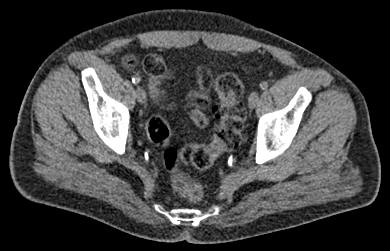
Transverse CT slice, soft-tissue window.
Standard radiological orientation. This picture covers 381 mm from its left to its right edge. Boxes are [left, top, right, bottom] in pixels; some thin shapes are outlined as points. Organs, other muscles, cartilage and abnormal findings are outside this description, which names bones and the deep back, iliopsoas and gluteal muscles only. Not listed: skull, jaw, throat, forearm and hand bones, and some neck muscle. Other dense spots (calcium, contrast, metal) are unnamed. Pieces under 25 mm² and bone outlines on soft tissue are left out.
The slice passes through the pelvis.
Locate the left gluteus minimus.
Outline 321,93 329,97 322,123 299,153 286,157.
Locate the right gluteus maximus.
Outline 38,140 46,141 67,157 97,167 122,181 152,210 154,217 149,222 133,219 111,203 41,176 35,162.
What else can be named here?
Right ilium: [83, 69, 128, 154]
Right iliopsoas: [78, 55, 134, 105]
Right gluteus minimus: [63, 72, 98, 142]
Left gluteus medius: outline 338,97 345,98 351,109 351,122 340,146 340,160 302,176 273,176 275,170 284,164 299,160 323,136 329,128 330,103
Right gluteus medius: [35, 78, 75, 151]
Left ilium: [256, 87, 311, 163]
Left iliopsoas: [255, 69, 323, 112]
Left gluteus maximus: outline 338,161 342,161 357,181 356,188 345,196 280,209 237,225 221,219 224,212 258,190 296,183
Sacrum: [155, 204, 217, 225]